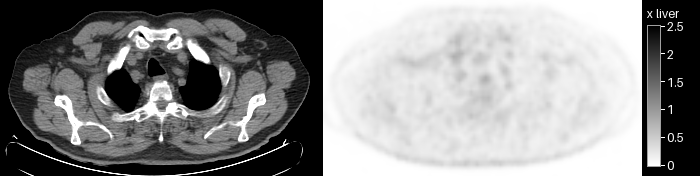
18F-FDG PET/CT, axial view; CT on the left, PET in inverted gray scale on the right.
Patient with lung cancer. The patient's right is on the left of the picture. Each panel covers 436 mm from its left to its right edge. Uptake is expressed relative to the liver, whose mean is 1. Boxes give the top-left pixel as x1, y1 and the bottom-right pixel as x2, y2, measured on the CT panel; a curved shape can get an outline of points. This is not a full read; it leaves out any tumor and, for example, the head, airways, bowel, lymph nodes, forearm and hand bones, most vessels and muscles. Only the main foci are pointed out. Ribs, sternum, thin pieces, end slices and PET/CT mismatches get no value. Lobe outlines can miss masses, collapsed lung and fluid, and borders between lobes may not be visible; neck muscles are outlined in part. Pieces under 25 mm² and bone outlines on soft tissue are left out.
The slice passes through the thoracic inlet.
[{"structure": "upper lobe of the left lung", "location": "x1=179 y1=60 x2=219 y2=110", "uptake": "about 0.2 x liver"}, {"structure": "upper lobe of the right lung", "location": "x1=106 y1=69 x2=139 y2=110", "uptake": "about 0.3 x liver"}, {"structure": "left paraspinal muscles", "location": "x1=165 y1=116 x2=186 y2=136", "uptake": "about 0.3 x liver"}, {"structure": "right paraspinal muscles", "location": "x1=134 y1=117 x2=157 y2=138", "uptake": "about 0.3 x liver"}, {"structure": "left clavicle", "location": "x1=167 y1=36 x2=184 y2=49", "uptake": "about 0.3 x liver"}, {"structure": "right clavicle", "location": "x1=133 y1=34 x2=149 y2=48"}, {"structure": "left scapula", "location": "outline 261,92 265,95 265,101 253,110 247,124 248,138 246,140 239,140 241,127 229,123 216,128 206,136 213,127 242,117 250,98", "uptake": "about 0.3 x liver"}, {"structure": "right scapula", "location": "outline 59,94 65,94 70,98 74,112 79,118 97,121 106,130 95,124 83,124 77,129 79,143 73,143 67,113 55,103 55,97", "uptake": "about 0.4 x liver"}, {"structure": "sternum", "location": "x1=137 y1=26 x2=176 y2=41"}, {"structure": "vertebrae (parts of two levels)", "location": "x1=150 y1=84 x2=171 y2=101 and x1=167 y1=104 x2=185 y2=118 and x1=149 y1=105 x2=154 y2=108 and x1=150 y1=109 x2=171 y2=122 and x1=136 y1=109 x2=151 y2=121 and x1=159 y1=134 x2=162 y2=140", "uptake": "about 0.5 x liver"}, {"structure": "right ribs", "location": "x1=108 y1=48 x2=127 y2=73 and x1=99 y1=88 x2=109 y2=104 and x1=117 y1=107 x2=144 y2=119"}, {"structure": "left ribs", "location": "x1=189 y1=43 x2=208 y2=64 and x1=219 y1=68 x2=229 y2=85 and outline 221,99 223,106 216,113 208,115 188,114 178,106 182,105 187,108 188,111 195,113 207,113"}]